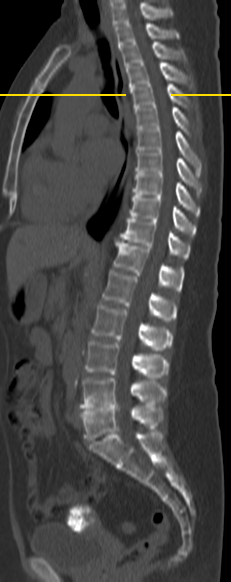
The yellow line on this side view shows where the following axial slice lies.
Level: T5.
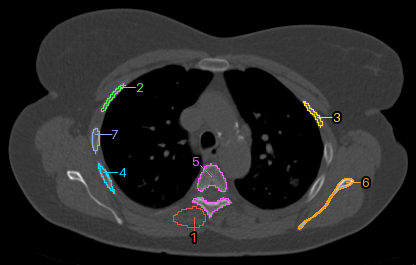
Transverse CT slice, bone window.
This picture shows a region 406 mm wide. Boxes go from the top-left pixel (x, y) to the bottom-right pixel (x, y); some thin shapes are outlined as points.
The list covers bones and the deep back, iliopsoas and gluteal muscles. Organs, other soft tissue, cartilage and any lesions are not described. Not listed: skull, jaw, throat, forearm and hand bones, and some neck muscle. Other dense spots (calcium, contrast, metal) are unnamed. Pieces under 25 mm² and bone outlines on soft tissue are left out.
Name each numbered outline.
1: right deep back muscles
2: right 3rd rib
3: left 3rd rib
4: right 5th rib
5: T5 vertebra
6: left scapula
7: right 4th rib
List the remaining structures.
Left 4th rib: (324, 143) to (331, 165)
Left 5th rib: (306, 175) to (323, 201)
Sternum: (198, 58) to (229, 71)
Right scapula: outline (69, 170) (79, 172) (91, 194) (110, 208) (121, 222) (118, 222) (110, 210) (96, 202) (80, 181) (70, 179) (67, 175)
Left deep back muscles: (213, 208) to (249, 228)